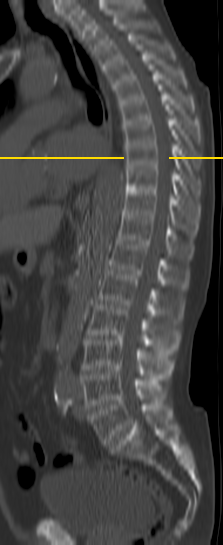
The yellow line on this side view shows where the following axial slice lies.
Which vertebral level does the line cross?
Level: T8.
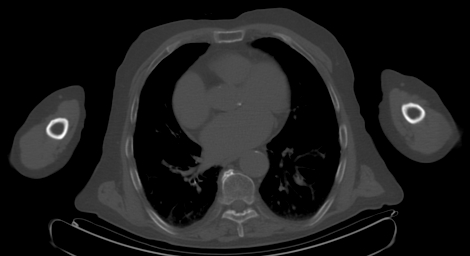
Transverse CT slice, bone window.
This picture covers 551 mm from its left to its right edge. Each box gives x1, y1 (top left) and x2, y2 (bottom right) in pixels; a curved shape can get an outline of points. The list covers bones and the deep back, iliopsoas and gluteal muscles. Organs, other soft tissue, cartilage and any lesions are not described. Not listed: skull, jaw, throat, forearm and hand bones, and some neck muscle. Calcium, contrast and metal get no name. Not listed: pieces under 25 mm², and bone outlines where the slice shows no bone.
The part of T7 is at x1=237 y1=223 x2=242 y2=236. The T8 vertebra is at x1=222 y1=173 x2=253 y2=204 and x1=222 y1=210 x2=257 y2=222. Left 5th rib at x1=330 y1=89 x2=338 y2=109. Left 6th rib: x1=340 y1=126 x2=346 y2=147. Left 7th rib at x1=335 y1=161 x2=345 y2=183. Left 8th rib: x1=308 y1=200 x2=332 y2=225. Right 5th rib at x1=130 y1=99 x2=137 y2=122. Right 6th rib at x1=126 y1=138 x2=132 y2=157. Right 7th rib at x1=130 y1=170 x2=141 y2=192. Right 8th rib at x1=148 y1=211 x2=175 y2=234. Sternum: x1=215 y1=30 x2=243 y2=42. Left humerus: x1=401 y1=102 x2=424 y2=123. Right humerus: x1=45 y1=117 x2=68 y2=140. Left deep back muscles: x1=244 y1=220 x2=275 y2=234. Right deep back muscles: x1=203 y1=221 x2=235 y2=236.